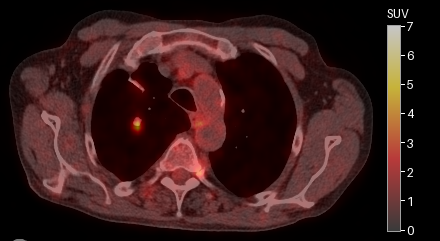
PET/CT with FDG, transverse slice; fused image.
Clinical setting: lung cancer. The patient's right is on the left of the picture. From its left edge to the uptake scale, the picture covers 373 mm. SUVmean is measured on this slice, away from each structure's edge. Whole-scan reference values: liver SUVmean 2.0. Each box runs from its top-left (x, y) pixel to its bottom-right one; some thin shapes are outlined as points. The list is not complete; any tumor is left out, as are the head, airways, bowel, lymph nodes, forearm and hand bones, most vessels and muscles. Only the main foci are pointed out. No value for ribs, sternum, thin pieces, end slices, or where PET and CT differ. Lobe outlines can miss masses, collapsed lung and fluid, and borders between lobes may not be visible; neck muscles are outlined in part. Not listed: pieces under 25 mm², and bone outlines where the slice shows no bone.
The slice passes through the chest.
[{"structure": "left upper lobe", "location": "(210, 56) to (295, 195)", "uptake": "SUVmean 0.5, well below the liver"}, {"structure": "right upper lobe", "location": "(92, 64) to (189, 180)", "uptake": "SUVmean 0.6 away from the focus, well below the liver"}, {"structure": "aorta", "location": "(193, 77) to (226, 150)", "uptake": "SUVmean 1.5, below the liver"}, {"structure": "left deep back muscles", "location": "(185, 191) to (218, 215)", "uptake": "SUVmean 0.8"}, {"structure": "right deep back muscles", "location": "(142, 188) to (174, 213)", "uptake": "SUVmean 1.1"}, {"structure": "left scapula", "location": "outline (334, 135) (340, 137) (339, 143) (331, 148) (325, 167) (305, 192) (305, 197) (313, 204) (306, 207) (293, 202) (275, 203) (266, 210) (265, 204) (274, 196) (289, 198) (305, 187) (324, 162) (325, 138)", "uptake": "SUVmean 1.0"}, {"structure": "right scapula", "location": "outline (43, 111) (59, 118) (57, 146) (62, 157) (76, 171) (67, 174) (59, 192) (49, 189) (43, 182) (55, 178) (59, 172) (54, 132) (43, 120) and (93, 178) to (105, 189)", "uptake": "SUVmean 1.0"}, {"structure": "sternum", "location": "(160, 28) to (219, 52)"}, {"structure": "vertebrae (parts of two levels)", "location": "(161, 139) to (198, 170) and (187, 177) to (195, 183) and outline (162, 179) (176, 185) (186, 185) (196, 181) (198, 184) (184, 193) (180, 207) (178, 207) (176, 194) (161, 183)", "uptake": "SUVmean 1.9"}, {"structure": "right ribs", "location": "outline (116, 44) (117, 49) (107, 65) (106, 72) (101, 77) (100, 83) (92, 89) (96, 73) (107, 54) and (124, 47) to (137, 66) and (85, 134) to (95, 164) and (148, 166) to (161, 182) and (115, 182) to (132, 195)"}, {"structure": "left ribs", "location": "(255, 44) to (277, 66) and (292, 127) to (301, 155) and (197, 169) to (212, 187) and (249, 191) to (274, 206)"}]
A focus of increased uptake lies at the edge of the right upper lobe, at (133, 120) to (140, 131); peak SUV 4.6 in this picture.